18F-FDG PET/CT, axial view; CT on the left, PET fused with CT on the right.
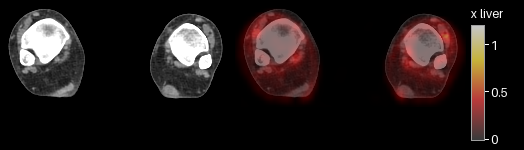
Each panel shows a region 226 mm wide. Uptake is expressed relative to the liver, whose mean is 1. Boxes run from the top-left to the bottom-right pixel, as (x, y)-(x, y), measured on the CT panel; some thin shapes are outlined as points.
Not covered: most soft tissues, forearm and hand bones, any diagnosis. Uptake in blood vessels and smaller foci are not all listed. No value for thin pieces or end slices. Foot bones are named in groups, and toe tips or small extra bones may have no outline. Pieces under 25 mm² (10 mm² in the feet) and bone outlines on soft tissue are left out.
Ankle or foot level.
Left fibula: (198, 54)-(211, 68). Right fibula: (20, 48)-(35, 65). Left tibia, (168, 23)-(208, 65), mean uptake 0.1 times the liver's. The right tibia is at (22, 18)-(68, 62), mean uptake 0.1 times the liver's.